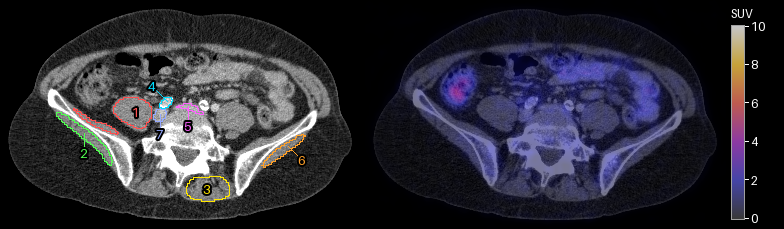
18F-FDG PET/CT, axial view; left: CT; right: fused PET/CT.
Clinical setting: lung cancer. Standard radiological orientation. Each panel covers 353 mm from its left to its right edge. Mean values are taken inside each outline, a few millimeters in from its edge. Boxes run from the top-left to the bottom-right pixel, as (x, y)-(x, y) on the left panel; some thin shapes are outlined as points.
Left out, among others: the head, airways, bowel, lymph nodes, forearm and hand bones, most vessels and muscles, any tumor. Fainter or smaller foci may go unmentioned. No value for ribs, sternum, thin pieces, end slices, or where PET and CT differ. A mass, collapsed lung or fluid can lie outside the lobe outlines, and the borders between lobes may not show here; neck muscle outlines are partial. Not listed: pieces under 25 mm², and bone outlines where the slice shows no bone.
Lower abdomen, at the iliac crests.
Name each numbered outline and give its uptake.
1: right psoas and iliacus, mean SUV 0.7
2: right gluteus medius, mean SUV 0.7
3: left paraspinal muscles, mean SUV 0.6
4: right common iliac artery
5: left iliac vein
6: left gluteus medius
7: right common iliac vein
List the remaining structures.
Left iliac artery: (199, 100)-(218, 111)
Right paraspinal muscles: (135, 162)-(174, 196); mean SUV 0.6
Left psoas muscle: (216, 103)-(251, 133); mean SUV 0.8
Left iliacus muscle: (247, 129)-(288, 147)
Left iliac bone: outline (312, 111) (317, 114) (314, 124) (273, 148) (258, 163) (242, 193) (236, 195) (235, 171) (239, 155) (280, 139); mean SUV 1.3
Right iliac bone: outline (49, 89) (55, 89) (84, 122) (114, 135) (129, 146) (132, 175) (128, 185) (119, 179) (115, 160) (106, 143) (69, 114) (52, 107); mean SUV 1.2
Vertebra: (143, 125)-(228, 185); mean SUV 1.3